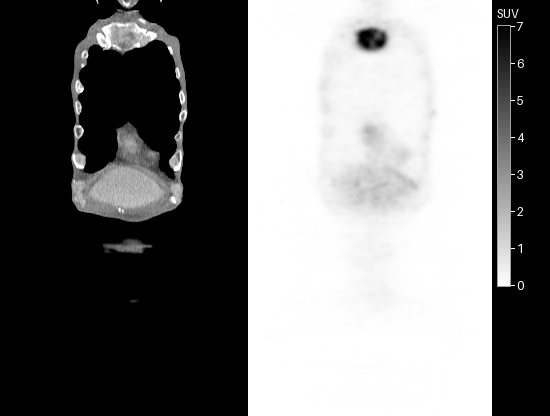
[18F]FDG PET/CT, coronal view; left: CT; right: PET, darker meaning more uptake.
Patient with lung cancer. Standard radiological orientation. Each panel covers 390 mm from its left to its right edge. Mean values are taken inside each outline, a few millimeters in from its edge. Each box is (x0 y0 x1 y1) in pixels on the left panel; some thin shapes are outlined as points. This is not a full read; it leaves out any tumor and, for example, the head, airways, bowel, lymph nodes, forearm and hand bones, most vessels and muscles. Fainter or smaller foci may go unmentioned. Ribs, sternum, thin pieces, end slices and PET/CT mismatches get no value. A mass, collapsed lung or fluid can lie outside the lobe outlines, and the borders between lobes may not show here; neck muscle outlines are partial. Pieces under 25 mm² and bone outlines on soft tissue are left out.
The plane lies in the front part of the trunk.
Outlined structures:
Liver: (90 167 161 209); SUVmean 1.4
Right middle lobe: (78 120 116 171); SUVmean 0.3, well below the liver
Left upper lobe: (124 41 179 175); SUVmean 0.2, well below the liver
Right upper lobe: (78 45 126 123); SUVmean 0.2, well below the liver
Myocardium: (153 152 157 155)
Right ventricle: (125 135 147 155)
Sternum: (103 24 144 51)
Right ribs: (81 51 86 57) and (76 81 83 93) and (76 103 80 111) and (73 126 82 136) and (72 157 78 168)
Left ribs: (150 32 155 38) and (168 47 171 53) and (176 67 178 78) and (179 92 184 102) and (179 111 186 119) and (171 150 182 171)
A focus of increased uptake lies in the sternum, at (109 28 137 50); peak above SUV 7, the top of the scale.